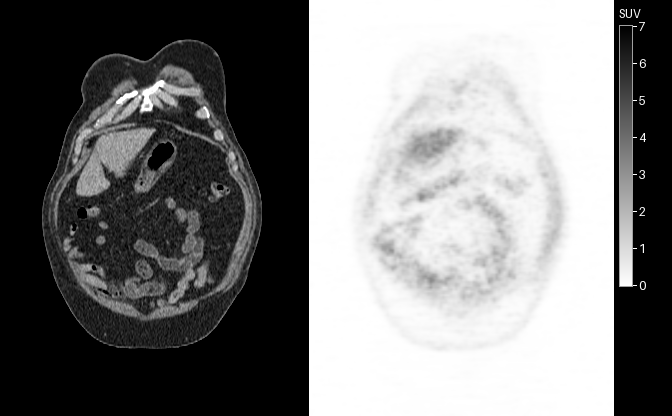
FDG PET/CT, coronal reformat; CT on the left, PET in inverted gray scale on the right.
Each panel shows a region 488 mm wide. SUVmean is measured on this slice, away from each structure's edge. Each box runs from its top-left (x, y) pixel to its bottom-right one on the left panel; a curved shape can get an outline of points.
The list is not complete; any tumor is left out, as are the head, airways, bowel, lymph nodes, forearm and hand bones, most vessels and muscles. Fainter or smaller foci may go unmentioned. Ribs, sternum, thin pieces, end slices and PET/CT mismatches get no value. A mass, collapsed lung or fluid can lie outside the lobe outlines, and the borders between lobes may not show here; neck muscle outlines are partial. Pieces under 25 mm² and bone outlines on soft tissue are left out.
The plane lies in the front part of the trunk.
Liver (76, 127) to (155, 196): SUVmean 1.9. Stomach (134, 139) to (175, 192): SUVmean 0.8. Sternum at (140, 81) to (158, 110).